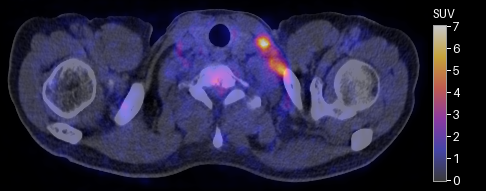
PET/CT with FDG, axial view; fused image.
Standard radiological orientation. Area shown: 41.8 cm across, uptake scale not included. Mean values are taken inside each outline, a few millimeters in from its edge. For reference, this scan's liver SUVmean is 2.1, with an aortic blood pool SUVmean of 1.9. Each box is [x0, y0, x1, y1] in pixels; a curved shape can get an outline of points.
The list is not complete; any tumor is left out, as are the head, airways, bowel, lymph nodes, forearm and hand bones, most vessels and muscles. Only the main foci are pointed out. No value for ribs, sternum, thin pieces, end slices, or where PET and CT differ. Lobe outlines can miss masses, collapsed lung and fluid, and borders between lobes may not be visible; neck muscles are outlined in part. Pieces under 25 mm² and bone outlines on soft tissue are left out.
The slice passes through the lower neck.
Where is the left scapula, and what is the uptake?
At [309, 79, 357, 121] and [351, 128, 372, 150]; SUVmean about 0.6.
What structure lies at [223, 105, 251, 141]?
Left deep back muscles (part), SUVmean about 0.8.
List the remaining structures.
Right thyroid lobe: [195, 27, 205, 40]
Left clavicle: [283, 68, 302, 109]; SUVmean about 1.1
Right clavicle: [113, 83, 143, 124]; SUVmean about 1.2
Left humerus: [334, 59, 380, 112]; SUVmean about 0.3
Right scapula: [48, 121, 81, 143]; SUVmean about 0.5
Left thyroid lobe: [233, 31, 245, 53]
Right deep back muscles (part): [178, 102, 210, 135]; SUVmean about 0.6
Vertebrae (parts of two levels): outline 213,66 228,67 248,86 237,79 234,85 201,85 200,90 211,101 210,108 193,97 188,86 180,88 178,84 184,81 195,84 196,75 and [235, 91, 243, 94] and [224, 92, 243, 103] and [247, 97, 260, 108] and [213, 130, 220, 146]; SUVmean about 2.2
Right humerus: [42, 58, 96, 119]; SUVmean about 0.4
There is a focus of increased uptake in the lower neck, left of the midline, next to the left clavicle (peak over SUV 7, where the scale ends), at [255, 35, 287, 78].